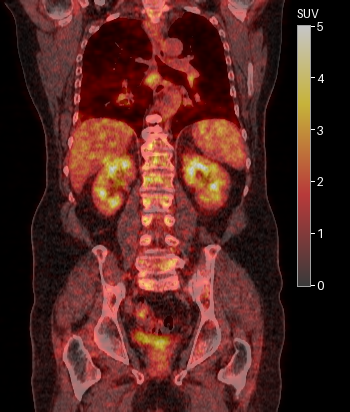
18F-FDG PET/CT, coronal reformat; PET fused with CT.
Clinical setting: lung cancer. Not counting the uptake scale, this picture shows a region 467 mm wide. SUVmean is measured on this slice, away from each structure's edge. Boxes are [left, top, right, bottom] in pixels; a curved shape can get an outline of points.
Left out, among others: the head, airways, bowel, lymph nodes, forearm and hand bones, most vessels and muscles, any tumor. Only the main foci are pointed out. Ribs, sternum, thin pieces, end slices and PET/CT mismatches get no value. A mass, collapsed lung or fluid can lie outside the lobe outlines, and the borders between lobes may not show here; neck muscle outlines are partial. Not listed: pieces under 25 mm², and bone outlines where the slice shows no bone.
The plane lies in the back part of the trunk.
| Structure | Location | Uptake |
|---|---|---|
| left kidney | [183, 154, 231, 211] | SUVmean 2.9 |
| right kidney | [92, 155, 135, 214] | SUVmean 3.0 |
| liver | [68, 118, 131, 194] | SUVmean 2.2 |
| left lower lobe | [171, 86, 238, 138] | SUVmean 1.0 |
| right lower lobe | outline 141,69 140,72 137,72 132,77 132,85 135,90 148,88 151,96 143,110 138,136 133,126 117,117 112,117 111,115 88,115 86,117 87,114 79,106 80,99 97,94 106,82 120,77 122,77 120,89 122,90 123,88 123,93 119,91 115,98 109,98 101,106 106,109 107,105 112,103 115,107 123,107 125,105 126,109 129,110 130,105 133,106 134,97 136,96 132,93 130,87 127,91 129,85 129,77 127,75 129,77 | SUVmean 0.9 |
| left upper lobe | [169, 13, 229, 95] | SUVmean 0.6 |
| right upper lobe | [80, 19, 149, 98] | SUVmean 0.7 |
| spleen | [191, 120, 248, 169] | SUVmean 2.2 |
| aorta | [159, 90, 180, 119] and [164, 39, 182, 55] | SUVmean 1.7 |
| pulmonary artery | [171, 60, 198, 78] | SUVmean 1.6 |
| left gluteus medius | [216, 253, 259, 336] | SUVmean 0.8 |
| right gluteus medius | [56, 253, 95, 340] | SUVmean 0.8 |
| left gluteus minimus | [218, 311, 231, 330] | - |
| right gluteus minimus | outline 98,292 101,304 93,329 76,334 88,319 93,308 94,298 | SUVmean 1.1 |
| left psoas | [176, 182, 195, 237] | SUVmean 0.9 |
| left iliacus | [200, 260, 201, 265] | - |
| right psoas | [117, 182, 138, 257] | SUVmean 0.8 |
| right iliopsoas | [105, 253, 119, 282] | - |
| left ilium, acetabulum and ischium | [188, 243, 220, 368] | SUVmean 1.3 |
| left inferior pubic (ischiopubic) ramus and ischium | [174, 371, 186, 385] | SUVmean 1.2 |
| right hip bone | [91, 245, 128, 362] | SUVmean 1.1 |
| right inferior pubic (ischiopubic) ramus and ischium | [132, 369, 142, 383] | - |
| sacrum | [139, 275, 177, 291] and [188, 277, 194, 287] | SUVmean 2.0 |
| right clavicle | [94, 0, 103, 5] | - |
| left femur | [218, 337, 250, 396] | SUVmean 0.7 |
| right femur | [63, 335, 99, 400] | SUVmean 0.7 |
| left humerus | [227, 0, 253, 8] | SUVmean 0.6 |
| right humerus | [42, 0, 72, 20] | SUVmean 0.5 |
| left scapula | [228, 6, 245, 21] and [247, 62, 252, 95] | SUVmean 1.3 |
| right scapula | [57, 15, 70, 25] and [79, 0, 87, 6] | - |
| vertebrae (parts of 9 levels) | [143, 0, 164, 8] and [147, 9, 161, 21] and [148, 137, 170, 149] and [141, 152, 172, 169] and [140, 172, 173, 190] and [141, 193, 172, 211] and [141, 213, 154, 226] and [163, 215, 173, 226] and [140, 234, 153, 244] and [164, 234, 177, 244] and [144, 247, 162, 252] and [136, 255, 182, 276] | SUVmean 2.4 |
| right ribs | [107, 15, 117, 21] and [90, 26, 97, 33] and [82, 41, 86, 48] and [77, 54, 81, 61] and [76, 67, 81, 74] and [75, 81, 79, 87] and [74, 94, 79, 104] and [73, 112, 76, 123] and [68, 137, 72, 145] and [64, 165, 67, 173] and [69, 193, 72, 199] | - |
| left ribs | [165, 6, 167, 10] and [186, 7, 198, 14] and [210, 17, 215, 23] and [218, 30, 223, 36] and [224, 43, 227, 50] and [226, 56, 229, 65] and [228, 71, 232, 80] and [230, 86, 234, 96] and [235, 105, 237, 115] and [242, 129, 245, 139] and [246, 157, 248, 168] and [244, 185, 246, 194] | - |
On PET there is increased uptake at [188, 161, 207, 177] and [210, 184, 216, 188], in or next to the left kidney (highest among them: peak above SUV 5, the top of the scale). Increased uptake in or close to the right kidney lies at [99, 191, 104, 196], [109, 165, 116, 173] and [122, 161, 127, 168]; brightest of these: peak above SUV 5, the top of the scale.
A focus of increased uptake lies in the chest, near the midline, at [147, 75, 155, 81]; peak SUV 3.9 in this picture.
Further areas of uptake in the abdomen or pelvis: [158, 341, 162, 342]; peak SUV 4.2 in this picture.